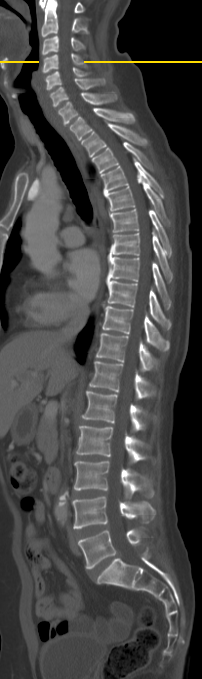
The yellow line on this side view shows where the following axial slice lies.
The slice is at C4.
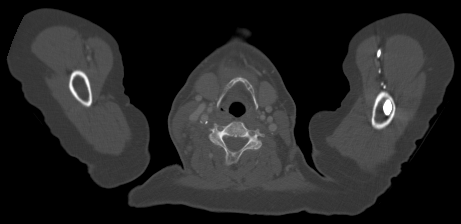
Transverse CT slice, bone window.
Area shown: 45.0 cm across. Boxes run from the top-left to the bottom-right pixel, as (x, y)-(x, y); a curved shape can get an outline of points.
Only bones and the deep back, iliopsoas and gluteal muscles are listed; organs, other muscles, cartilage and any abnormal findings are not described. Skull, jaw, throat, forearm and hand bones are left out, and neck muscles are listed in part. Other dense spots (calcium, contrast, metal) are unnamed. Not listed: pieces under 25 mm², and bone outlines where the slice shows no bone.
C4 vertebra: outline (233, 121) (242, 123) (248, 129) (248, 136) (223, 134) (223, 142) (229, 151) (242, 149) (250, 138) (262, 141) (262, 145) (247, 148) (236, 161) (227, 164) (226, 151) (209, 136) (215, 124) (217, 130) (222, 131) (223, 126) and (255, 129)-(262, 136). Left humerus at (371, 85)-(394, 129). Right humerus at (68, 68)-(92, 107).